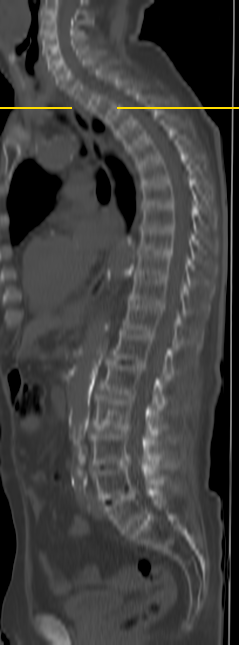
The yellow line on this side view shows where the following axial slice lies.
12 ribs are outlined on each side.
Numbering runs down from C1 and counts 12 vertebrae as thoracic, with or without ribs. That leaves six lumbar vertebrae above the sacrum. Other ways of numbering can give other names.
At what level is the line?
The line crosses the T2 vertebral body.
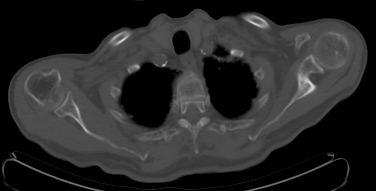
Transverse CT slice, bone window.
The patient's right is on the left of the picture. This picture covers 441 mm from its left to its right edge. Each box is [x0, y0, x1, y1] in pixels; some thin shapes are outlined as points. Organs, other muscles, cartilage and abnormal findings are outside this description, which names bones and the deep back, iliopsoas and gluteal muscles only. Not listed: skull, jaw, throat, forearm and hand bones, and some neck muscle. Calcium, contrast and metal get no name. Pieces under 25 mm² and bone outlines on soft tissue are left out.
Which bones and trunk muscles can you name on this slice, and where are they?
[{"structure": "part of T1", "location": "[188, 73, 194, 77]"}, {"structure": "T2 vertebra", "location": "[177, 78, 204, 100]"}, {"structure": "part of T3", "location": "[180, 101, 204, 113] and [181, 122, 203, 140]"}, {"structure": "part of T4", "location": "[165, 129, 178, 140] and [209, 124, 223, 134] and [199, 118, 207, 124] and [180, 120, 187, 124]"}, {"structure": "left 1st rib", "location": "[230, 50, 242, 57]"}, {"structure": "left 2nd rib", "location": "[254, 70, 263, 79]"}, {"structure": "left 3rd rib", "location": "[258, 94, 267, 107] and [205, 96, 210, 106]"}, {"structure": "left 4th rib", "location": "[218, 119, 253, 129]"}, {"structure": "right 1st rib", "location": "[127, 64, 138, 72]"}, {"structure": "right 2nd rib", "location": "[110, 87, 120, 98]"}, {"structure": "right 3rd rib", "location": "[111, 110, 123, 121] and [172, 100, 178, 111]"}, {"structure": "right 4th rib", "location": "[139, 128, 166, 140]"}, {"structure": "left clavicle", "location": "[245, 15, 267, 28]"}, {"structure": "right clavicle", "location": "[110, 31, 129, 45]"}, {"structure": "left humerus", "location": "[314, 31, 350, 69]"}, {"structure": "right humerus", "location": "[24, 70, 65, 108]"}, {"structure": "left scapula", "location": "outline 310,54 323,69 322,72 309,75 315,89 293,102 273,123 251,139 250,136 254,136 279,115 293,98 298,89 298,68 and [296, 33, 309, 46]"}, {"structure": "right scapula", "location": "outline 67,92 77,105 89,131 113,144 137,152 143,158 88,134 71,116 59,116 54,109"}, {"structure": "left deep back muscles", "location": "[199, 129, 222, 150]"}, {"structure": "right deep back muscles", "location": "[168, 130, 190, 152]"}]